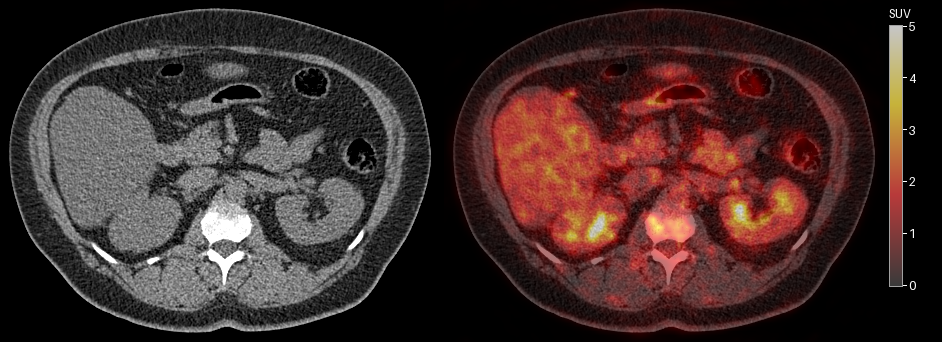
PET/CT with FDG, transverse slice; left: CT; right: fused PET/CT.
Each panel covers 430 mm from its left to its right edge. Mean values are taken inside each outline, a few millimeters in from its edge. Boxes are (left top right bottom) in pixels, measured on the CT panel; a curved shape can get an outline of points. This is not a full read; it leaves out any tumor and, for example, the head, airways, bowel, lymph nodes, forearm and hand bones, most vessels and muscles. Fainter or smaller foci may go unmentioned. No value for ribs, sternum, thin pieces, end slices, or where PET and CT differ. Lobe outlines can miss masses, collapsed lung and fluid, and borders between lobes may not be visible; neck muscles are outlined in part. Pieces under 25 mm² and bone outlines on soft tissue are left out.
Abdominal level.
[{"structure": "left kidney", "location": "(275 177 363 242)", "uptake": "SUVmean 2.3, above the liver"}, {"structure": "right kidney", "location": "(109 185 182 250)", "uptake": "SUVmean 2.5, above the liver"}, {"structure": "liver", "location": "(50 86 156 227) and (206 62 246 78)", "uptake": "SUVmean 2.0"}, {"structure": "pancreas", "location": "(183 122 220 164)", "uptake": "SUVmean 1.7, similar to the liver"}, {"structure": "stomach", "location": "(181 82 266 116)", "uptake": "SUVmean 1.4, below the liver"}, {"structure": "aorta", "location": "(224 177 246 198)", "uptake": "SUVmean 1.7, similar to the liver"}, {"structure": "inferior vena cava", "location": "(183 168 217 187)", "uptake": "SUVmean 1.4, below the liver"}, {"structure": "left deep back muscles", "location": "(230 257 313 304)", "uptake": "SUVmean 0.6"}, {"structure": "right deep back muscles", "location": "(135 262 219 307)", "uptake": "SUVmean 0.7"}, {"structure": "left psoas", "location": "(250 223 263 244)"}, {"structure": "right psoas", "location": "(186 217 202 246)", "uptake": "SUVmean 0.7"}, {"structure": "vertebra", "location": "(201 213 249 241) and outline 209,251 214,251 223,259 237,251 242,253 239,259 229,265 223,282 223,270 220,263 209,258 207,253", "uptake": "SUVmean 2.3"}, {"structure": "right ribs", "location": "(92 243 116 262) and (147 257 157 262)"}, {"structure": "left rib", "location": "(349 230 363 247)"}]
Increased uptake in or close to the left kidney lies at (291 205 301 220); peak above SUV 5, the top of the scale. Increased uptake in or close to the right kidney lies at (145 215 160 238); peak above SUV 5, the top of the scale.